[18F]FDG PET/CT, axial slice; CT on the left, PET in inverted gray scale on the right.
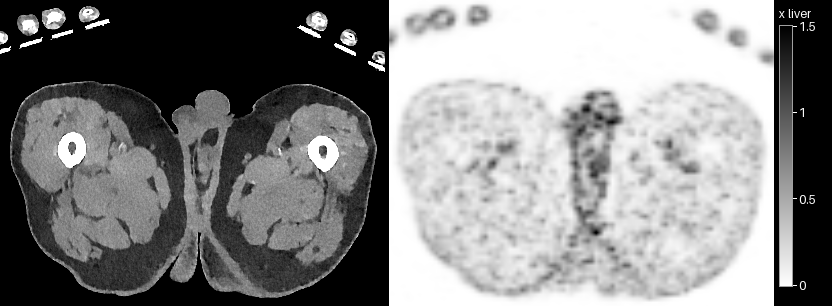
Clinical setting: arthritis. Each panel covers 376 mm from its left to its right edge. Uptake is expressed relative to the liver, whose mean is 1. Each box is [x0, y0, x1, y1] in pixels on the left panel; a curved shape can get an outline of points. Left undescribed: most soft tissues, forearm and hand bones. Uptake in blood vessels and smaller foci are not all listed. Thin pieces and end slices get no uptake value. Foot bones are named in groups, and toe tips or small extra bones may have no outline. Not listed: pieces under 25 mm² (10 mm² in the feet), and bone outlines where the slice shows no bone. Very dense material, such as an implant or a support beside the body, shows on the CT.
The slice passes through the thighs.
On this slice:
- Left femur: [308, 134, 339, 171]; about 0.1 x liver
- Right femur: [57, 131, 86, 167]; about 0.1 x liver
A focus of increased uptake lies between the thighs, at [200, 224, 211, 235]; peak above the display maximum of 1.5 x liver. A focus of increased uptake lies between the thighs, at [182, 103, 231, 128]; up to 1.4 x liver.